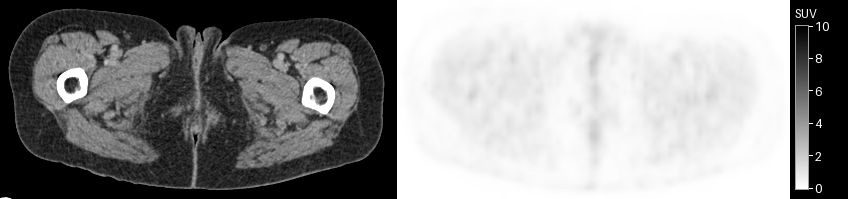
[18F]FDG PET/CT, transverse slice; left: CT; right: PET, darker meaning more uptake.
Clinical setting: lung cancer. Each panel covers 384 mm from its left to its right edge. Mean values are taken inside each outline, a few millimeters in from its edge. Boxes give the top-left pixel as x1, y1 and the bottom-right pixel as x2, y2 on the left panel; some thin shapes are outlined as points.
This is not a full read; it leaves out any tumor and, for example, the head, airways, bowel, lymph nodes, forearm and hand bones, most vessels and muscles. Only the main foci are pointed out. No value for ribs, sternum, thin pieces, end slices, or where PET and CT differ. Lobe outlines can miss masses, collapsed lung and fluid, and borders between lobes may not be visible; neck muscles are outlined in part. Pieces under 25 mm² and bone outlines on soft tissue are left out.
Level of the upper thighs, below the pelvic bones.
The left gluteus maximus is at x1=241 y1=123 x2=334 y2=168, SUVmean 0.7. Right gluteus maximus, x1=61 y1=113 x2=152 y2=162, SUVmean 0.7. The left femur is at x1=301 y1=77 x2=334 y2=113, SUVmean 1.1. Right femur, x1=57 y1=68 x2=87 y2=102, SUVmean 0.9.